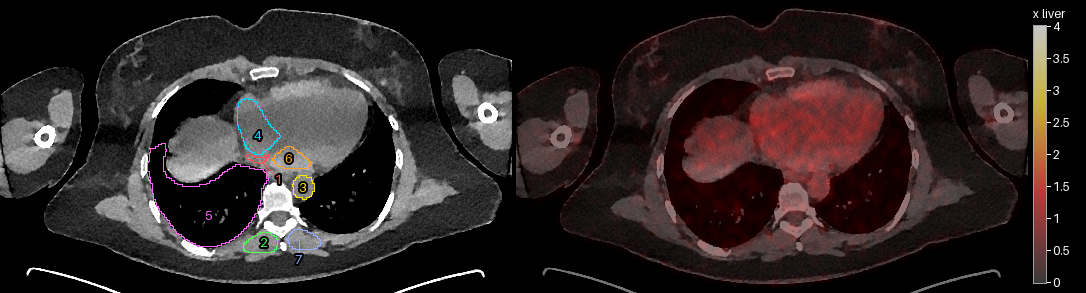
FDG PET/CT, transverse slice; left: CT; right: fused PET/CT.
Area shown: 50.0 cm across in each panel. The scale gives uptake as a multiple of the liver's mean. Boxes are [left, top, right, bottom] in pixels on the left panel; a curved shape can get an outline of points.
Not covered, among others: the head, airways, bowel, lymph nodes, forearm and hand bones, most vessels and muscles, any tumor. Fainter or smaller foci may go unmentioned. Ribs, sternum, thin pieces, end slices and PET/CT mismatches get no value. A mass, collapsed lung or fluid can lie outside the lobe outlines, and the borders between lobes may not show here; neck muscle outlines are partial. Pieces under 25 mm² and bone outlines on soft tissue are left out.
Lower chest and upper abdomen.
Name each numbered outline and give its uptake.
1: inferior vena cava
2: right deep back muscles, mean uptake 0.3 times the liver's
3: aorta, mean uptake 0.8 times the liver's
4: right atrium, mean uptake 0.9 times the liver's
5: right lower lobe
6: left atrium, mean uptake 0.9 times the liver's
7: left deep back muscles, mean uptake 0.3 times the liver's
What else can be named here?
Liver: [167, 115, 238, 183]
Left lower lobe: [299, 152, 395, 233]
Right middle lobe: outline 205,79 230,82 237,87 217,105 179,117 165,142 151,147 156,119 169,98 183,87
Left upper lobe: outline 375,105 389,122 394,153 371,151 348,159 370,134 375,124
Myocardium: outline 338,90 353,90 365,99 367,121 364,131 342,160 327,168 317,168 314,162 334,155 357,128 360,102 354,97 335,98 305,125 292,132 287,140 284,130 315,99; mean uptake 0.8 times the liver's
Left ventricle: [288, 98, 360, 163]; mean uptake 0.9 times the liver's
Right ventricle: [258, 79, 337, 134]; mean uptake 0.8 times the liver's
Left humerus: [479, 101, 498, 124]; mean uptake 0.3 times the liver's
Right humerus: [34, 126, 54, 148]; mean uptake 0.3 times the liver's
Sternum: [249, 66, 278, 79]
Vertebrae (parts of three levels): [262, 184, 292, 214] and [287, 218, 295, 223] and [264, 223, 295, 237] and [281, 244, 286, 249]
Right ribs: [152, 86, 177, 115] and [141, 153, 146, 175] and [149, 201, 159, 222] and [181, 239, 213, 255]
Left ribs: [345, 73, 368, 91] and [389, 115, 397, 129] and [395, 149, 402, 168] and [371, 193, 393, 229] and [293, 208, 305, 224]